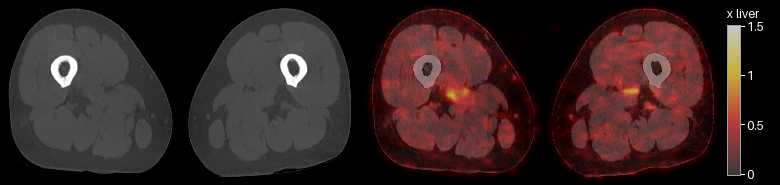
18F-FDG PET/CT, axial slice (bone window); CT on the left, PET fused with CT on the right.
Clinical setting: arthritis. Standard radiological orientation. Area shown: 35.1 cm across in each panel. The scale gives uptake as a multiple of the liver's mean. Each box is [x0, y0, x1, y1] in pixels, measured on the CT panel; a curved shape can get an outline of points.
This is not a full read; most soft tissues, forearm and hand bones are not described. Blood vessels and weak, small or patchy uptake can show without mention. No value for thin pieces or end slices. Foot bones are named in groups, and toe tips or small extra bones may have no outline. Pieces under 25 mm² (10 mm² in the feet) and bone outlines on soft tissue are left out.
Thighs.
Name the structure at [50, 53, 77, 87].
Right femur, mean uptake 0.1 times the liver's.
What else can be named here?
Left femur: [279, 51, 308, 87]; mean uptake 0.1 times the liver's